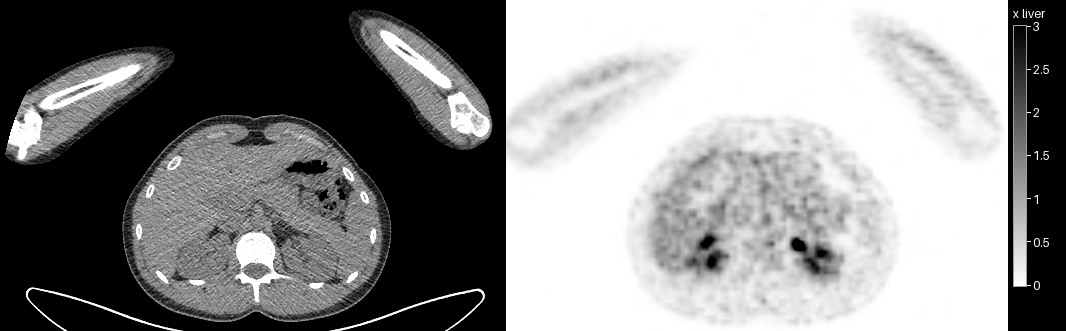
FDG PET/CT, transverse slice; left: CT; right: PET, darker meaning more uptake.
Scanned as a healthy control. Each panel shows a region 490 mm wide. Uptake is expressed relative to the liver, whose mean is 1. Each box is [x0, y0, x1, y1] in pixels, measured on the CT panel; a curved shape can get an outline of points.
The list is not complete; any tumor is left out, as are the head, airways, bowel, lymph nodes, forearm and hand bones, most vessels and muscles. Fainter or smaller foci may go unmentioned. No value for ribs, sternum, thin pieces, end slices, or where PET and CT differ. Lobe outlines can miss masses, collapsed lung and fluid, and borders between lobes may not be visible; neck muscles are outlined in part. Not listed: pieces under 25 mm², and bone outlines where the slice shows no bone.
Abdomen.
Structures:
- Left kidney: [282, 237, 332, 279]
- Right kidney: [179, 235, 229, 276]
- Liver: [143, 142, 320, 277]; here 0.9 times the whole liver's mean
- Pancreas: outline 278,182 297,186 305,208 334,222 331,233 319,234 288,224 263,196 239,196 244,189; about 1.0 x liver
- Spleen: [328, 194, 370, 277]
- Stomach with its contents: [288, 159, 337, 190]; about 0.4 x liver
- Aorta: [252, 212, 269, 228]
- IVC: [218, 211, 243, 231]; about 0.9 x liver
- Left paraspinal muscles: [261, 283, 334, 311]; about 0.3 x liver
- Right paraspinal muscles: [175, 284, 251, 309]; about 0.3 x liver
- Left psoas muscle: [277, 258, 280, 265]
- Right psoas muscle: [229, 250, 236, 268]
- Left humerus: [457, 125, 470, 133]
- Right humerus: [13, 128, 36, 158]; about 0.1 x liver
- Vertebra: [237, 233, 274, 268] and outline 272,272 287,277 275,277 270,282 260,282 257,286 257,300 255,300 252,283 241,282 240,278 237,277 237,275 243,273 252,280 259,280; about 0.9 x liver
- Right ribs: [167, 157, 180, 169] and [146, 186, 153, 196] and [137, 224, 140, 237] and [157, 272, 166, 282] and [191, 280, 203, 285]
- Left ribs: [343, 167, 353, 180] and [361, 192, 367, 202] and [371, 229, 376, 242] and [348, 272, 356, 282] and [311, 283, 322, 288]
On PET there is increased uptake at [285, 237, 324, 273], in or next to the left kidney (peak above the display maximum of 3 x liver). On PET there is increased uptake at [183, 258, 192, 264], [192, 234, 210, 249] and [199, 251, 216, 269], in or next to the right kidney (brightest of these: peak above the display maximum of 3 x liver).